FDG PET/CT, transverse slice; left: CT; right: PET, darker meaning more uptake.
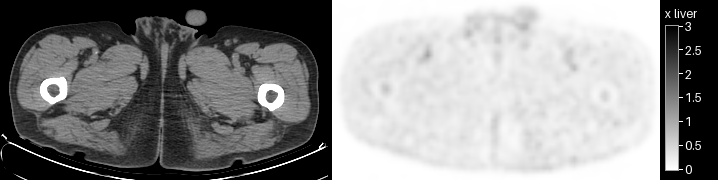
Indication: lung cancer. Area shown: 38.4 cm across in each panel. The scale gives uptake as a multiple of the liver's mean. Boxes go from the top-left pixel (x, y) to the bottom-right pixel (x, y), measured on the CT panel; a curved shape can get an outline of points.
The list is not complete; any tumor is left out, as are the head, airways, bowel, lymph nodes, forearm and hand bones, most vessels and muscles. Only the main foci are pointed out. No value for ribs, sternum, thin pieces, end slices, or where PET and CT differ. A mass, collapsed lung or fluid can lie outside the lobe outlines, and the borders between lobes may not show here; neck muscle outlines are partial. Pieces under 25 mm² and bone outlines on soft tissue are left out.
Upper thighs.
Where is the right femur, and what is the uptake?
At (40, 77) to (67, 103); mean uptake 0.4 times the liver's.
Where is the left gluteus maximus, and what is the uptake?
At (199, 122) to (277, 154); mean uptake 0.2 times the liver's.
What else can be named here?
Left femur: (257, 83) to (284, 110); mean uptake 0.3 times the liver's
Right gluteus maximus: (43, 117) to (117, 149); mean uptake 0.3 times the liver's